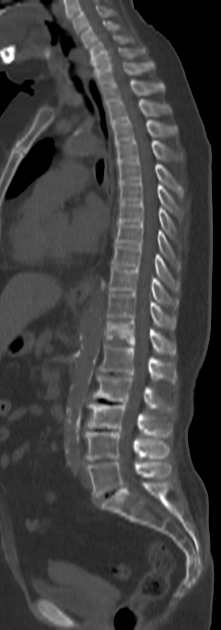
CT, curved sagittal reformat along the spine, bone window.
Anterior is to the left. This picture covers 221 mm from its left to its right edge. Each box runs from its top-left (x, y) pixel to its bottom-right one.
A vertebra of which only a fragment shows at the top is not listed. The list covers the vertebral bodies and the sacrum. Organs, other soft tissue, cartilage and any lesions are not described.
Vertebral levels from the top down:
- C2: (63, 0) to (81, 17) (cut by the top edge)
- C3: (73, 15) to (87, 29)
- C4: (82, 30) to (95, 44)
- C5: (91, 44) to (104, 57)
- C6: (94, 55) to (110, 71)
- C7: (98, 70) to (112, 83)
- T1: (104, 86) to (119, 101)
- T2: (110, 104) to (126, 121)
- T3: (113, 123) to (132, 140)
- T4: (117, 144) to (137, 161)
- T5: (118, 162) to (140, 182)
- T6: (120, 183) to (142, 200)
- T7: (120, 204) to (143, 221)
- T8: (118, 225) to (143, 245)
- T9: (113, 246) to (140, 266)
- T10: (110, 270) to (137, 290)
- T11: (108, 294) to (135, 317)
- T12: (107, 322) to (134, 338)
- L1: (102, 347) to (134, 371)
- L2: (99, 378) to (131, 401)
- L3: (90, 405) to (123, 428)
- L4: (88, 432) to (119, 458)
- L5: (90, 462) to (122, 494)
- Sacrum and coccyx: (101, 483) to (201, 596)